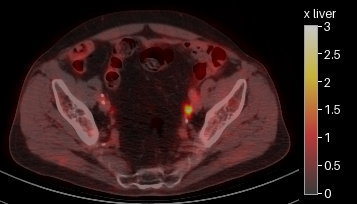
FDG PET/CT, axial view; PET fused with CT.
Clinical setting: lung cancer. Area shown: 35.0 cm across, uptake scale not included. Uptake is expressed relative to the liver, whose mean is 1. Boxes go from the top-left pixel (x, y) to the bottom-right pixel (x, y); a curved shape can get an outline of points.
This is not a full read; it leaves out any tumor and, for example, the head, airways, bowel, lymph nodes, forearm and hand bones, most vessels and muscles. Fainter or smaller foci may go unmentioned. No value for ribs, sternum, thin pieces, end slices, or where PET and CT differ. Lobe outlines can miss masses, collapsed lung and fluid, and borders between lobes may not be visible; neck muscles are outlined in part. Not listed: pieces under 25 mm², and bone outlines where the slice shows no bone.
Pelvic level.
| Structure | Location | Uptake |
|---|---|---|
| left iliac artery | (189, 90) to (195, 98) | - |
| right iliac artery | (99, 94) to (104, 103) | - |
| left iliac vein | (190, 96) to (201, 112) | - |
| right iliac vein | (99, 101) to (109, 111) | - |
| left gluteus maximus | outline (254, 143) (264, 145) (258, 155) (195, 182) (184, 182) (188, 174) (210, 164) (219, 156) | mean uptake 0.4 times the liver's |
| right gluteus maximus | outline (29, 136) (101, 167) (114, 178) (115, 183) (106, 183) (39, 156) (28, 146) | mean uptake 0.4 times the liver's |
| left gluteus medius | (218, 86) to (274, 150) | mean uptake 0.4 times the liver's |
| right gluteus medius | outline (31, 86) (35, 89) (38, 104) (45, 117) (61, 131) (65, 139) (78, 147) (72, 147) (64, 141) (42, 141) (26, 132) (22, 123) (22, 103) (26, 90) | mean uptake 0.3 times the liver's |
| left gluteus minimus | outline (255, 83) (258, 83) (260, 88) (253, 114) (225, 133) (226, 126) (245, 107) (250, 88) | mean uptake 0.4 times the liver's |
| right gluteus minimus | outline (40, 80) (47, 85) (53, 105) (71, 125) (74, 135) (58, 125) (44, 109) (39, 97) | mean uptake 0.3 times the liver's |
| left iliopsoas | (199, 66) to (249, 106) | mean uptake 0.5 times the liver's |
| right iliopsoas | outline (51, 65) (78, 81) (92, 82) (97, 90) (95, 102) (86, 105) (80, 101) (61, 80) (48, 73) (47, 69) | mean uptake 0.2 times the liver's |
| left ilium | outline (240, 79) (246, 82) (240, 112) (214, 142) (197, 152) (196, 143) (207, 113) (231, 92) | mean uptake 0.5 times the liver's |
| right ilium | (52, 79) to (97, 146) | mean uptake 0.4 times the liver's |
| sacrum | (116, 161) to (189, 188) | mean uptake 0.2 times the liver's |
There is also increased uptake at (186, 107) to (190, 112) (peak uptake 2.7 times the liver's mean), outside the named organs.